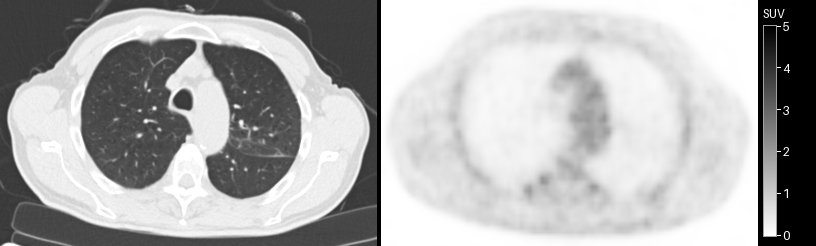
PET/CT with FDG, axial view (lung window); left: CT; right: PET, darker meaning more uptake.
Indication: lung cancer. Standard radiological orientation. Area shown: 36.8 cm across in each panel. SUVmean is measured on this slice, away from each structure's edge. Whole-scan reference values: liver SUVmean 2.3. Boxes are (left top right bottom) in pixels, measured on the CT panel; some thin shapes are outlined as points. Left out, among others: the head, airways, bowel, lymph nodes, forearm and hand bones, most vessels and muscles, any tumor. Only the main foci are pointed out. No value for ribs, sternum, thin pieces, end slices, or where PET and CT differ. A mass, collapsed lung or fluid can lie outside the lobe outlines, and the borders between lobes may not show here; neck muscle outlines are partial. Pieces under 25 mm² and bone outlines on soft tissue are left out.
Thoracic level.
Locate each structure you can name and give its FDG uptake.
| Structure | Location | Uptake |
|---|---|---|
| lower lobe of the left lung | (206 145 295 197) | mean SUV 0.4, well below the liver |
| upper lobe of the left lung | (203 43 301 156) | mean SUV 0.3, well below the liver |
| upper lobe of the right lung | (82 38 194 188) | mean SUV 0.3, well below the liver |
| aorta | (197 85 227 151) | mean SUV 1.8, below the liver |
| left paraspinal muscles | (189 198 216 216) | mean SUV 0.8 |
| right paraspinal muscles | (151 195 179 216) | mean SUV 0.9 |
| left scapula | outline 324,151 335,152 337,156 322,162 310,186 283,208 278,221 267,224 267,221 275,217 289,199 309,183 317,171 320,155 | - |
| right scapula | outline 50,141 55,141 60,145 64,166 71,176 89,190 102,205 110,209 114,217 99,213 96,210 96,203 93,197 69,177 62,165 60,156 55,151 46,151 42,147 43,142 | - |
| sternum | (165 23 219 42) | - |
| vertebrae (parts of two levels) | (185 145 198 150) and (163 149 207 213) | mean SUV 1.3 |
| right ribs | (103 37 130 51) and (71 86 84 114) and (71 128 84 157) and (92 172 122 193) | - |
| left ribs | (263 51 271 57) and (297 94 310 120) and (299 134 310 159) and outline 288,175 293,177 287,188 279,196 263,204 269,196 269,191 | - |